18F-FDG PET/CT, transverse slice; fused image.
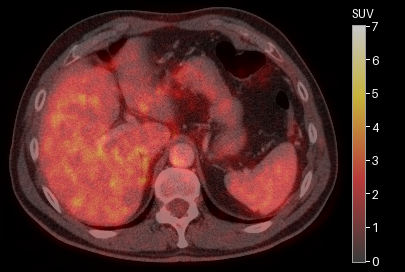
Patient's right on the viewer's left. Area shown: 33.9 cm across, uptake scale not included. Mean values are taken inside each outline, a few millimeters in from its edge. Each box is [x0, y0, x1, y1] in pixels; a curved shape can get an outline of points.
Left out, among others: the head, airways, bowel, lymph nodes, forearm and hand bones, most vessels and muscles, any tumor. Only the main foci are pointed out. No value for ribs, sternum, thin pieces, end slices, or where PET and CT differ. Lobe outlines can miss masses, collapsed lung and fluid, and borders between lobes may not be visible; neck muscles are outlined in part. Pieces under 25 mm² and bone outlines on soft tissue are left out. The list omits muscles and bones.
Lower chest and upper abdomen.
| Structure | Location | Uptake |
|---|---|---|
| right adrenal gland | [143, 155, 153, 182] | - |
| liver | [38, 37, 177, 223] | SUVmean about 2.5 |
| left lower lobe | [203, 194, 239, 220] | - |
| right lower lobe | [127, 206, 150, 225] | - |
| spleen | [224, 143, 296, 213] | SUVmean about 2.2, similar to the liver |
| stomach | [178, 57, 245, 159] and [158, 69, 168, 79] | SUVmean about 1.5, below the liver |
| aorta | [169, 143, 194, 166] | SUVmean about 2.3, similar to the liver |
| inferior vena cava | [138, 138, 160, 154] | SUVmean about 2.5, similar to the liver |
| portal and splenic vein | outline 124,114 131,115 136,120 136,125 108,142 97,143 97,140 114,127 127,123 | - |